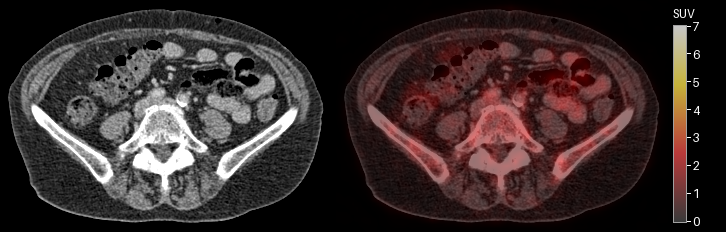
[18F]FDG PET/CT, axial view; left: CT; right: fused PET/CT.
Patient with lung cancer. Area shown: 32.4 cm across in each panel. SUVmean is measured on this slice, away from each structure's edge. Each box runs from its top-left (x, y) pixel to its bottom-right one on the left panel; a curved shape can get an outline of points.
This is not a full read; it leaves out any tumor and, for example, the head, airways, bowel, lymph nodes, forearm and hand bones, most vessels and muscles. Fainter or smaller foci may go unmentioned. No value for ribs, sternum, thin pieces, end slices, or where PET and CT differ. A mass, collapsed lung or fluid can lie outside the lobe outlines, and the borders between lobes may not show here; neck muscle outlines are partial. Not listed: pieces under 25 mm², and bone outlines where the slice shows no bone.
Lower abdomen, at the iliac crests.
[{"structure": "left common iliac artery", "location": "(177, 94) to (190, 108)"}, {"structure": "right common iliac artery", "location": "(148, 87) to (164, 99)"}, {"structure": "left common iliac vein", "location": "(152, 98) to (179, 110)"}, {"structure": "right common iliac vein", "location": "(134, 100) to (148, 117)"}, {"structure": "left deep back muscles", "location": "(172, 171) to (214, 208)", "uptake": "SUVmean about 0.6"}, {"structure": "right deep back muscles", "location": "(112, 166) to (159, 208)", "uptake": "SUVmean about 0.6"}, {"structure": "right gluteus medius", "location": "(60, 144) to (79, 162)"}, {"structure": "left psoas", "location": "(200, 109) to (228, 137)", "uptake": "SUVmean about 0.7"}, {"structure": "right psoas", "location": "(100, 112) to (130, 139)", "uptake": "SUVmean about 0.9"}, {"structure": "left ilium", "location": "outline (290, 108) (297, 109) (297, 115) (280, 135) (252, 153) (228, 179) (219, 178) (216, 171) (224, 154) (257, 137)", "uptake": "SUVmean about 1.4"}, {"structure": "right ilium", "location": "outline (32, 103) (70, 137) (105, 157) (111, 169) (108, 182) (101, 184) (79, 156) (38, 124) (31, 112)", "uptake": "SUVmean about 1.3"}, {"structure": "vertebra", "location": "(120, 106) to (206, 151) and outline (178, 149) (182, 149) (191, 164) (167, 174) (165, 184) (159, 173) (137, 167) (146, 152) (163, 165) (173, 158)", "uptake": "SUVmean about 1.5"}]